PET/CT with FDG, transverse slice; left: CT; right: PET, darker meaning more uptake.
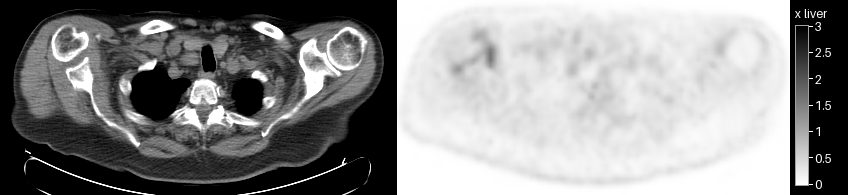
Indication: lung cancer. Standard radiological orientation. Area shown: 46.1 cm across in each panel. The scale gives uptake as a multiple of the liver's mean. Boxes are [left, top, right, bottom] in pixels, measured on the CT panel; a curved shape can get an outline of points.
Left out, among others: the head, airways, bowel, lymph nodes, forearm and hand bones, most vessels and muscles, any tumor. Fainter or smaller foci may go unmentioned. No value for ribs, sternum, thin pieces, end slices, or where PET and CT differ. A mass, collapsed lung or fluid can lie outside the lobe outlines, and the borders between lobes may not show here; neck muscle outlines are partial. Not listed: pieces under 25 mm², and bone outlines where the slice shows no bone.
The slice passes through the thoracic inlet.
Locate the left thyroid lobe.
At [206, 37, 227, 57].
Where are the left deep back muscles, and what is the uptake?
At [207, 124, 231, 143]; mean uptake 0.3 times the liver's.
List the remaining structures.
Left scapula: outline 312,39 315,40 316,48 326,54 340,73 327,74 319,91 304,101 291,117 278,120 264,135 271,123 292,110 306,94 305,71 300,62 300,53 302,47; mean uptake 0.4 times the liver's
Right thyroid lobe: [184, 38, 205, 50]
Right upper lobe: [132, 69, 188, 117]; mean uptake 0.2 times the liver's
Vertebrae (parts of three levels): [196, 80, 212, 85] and [190, 83, 216, 103] and [177, 110, 199, 125] and [208, 110, 231, 127]; mean uptake 0.6 times the liver's
Right deep back muscles: [171, 124, 198, 146]; mean uptake 0.3 times the liver's
Right scapula: outline 85,57 93,76 93,98 100,113 130,131 138,144 121,129 113,127 99,116 90,94 82,88 76,88 68,77 67,69; mean uptake 0.5 times the liver's
Right ribs: [139, 60, 155, 71] and [120, 81, 130, 94] and [176, 106, 187, 115] and [127, 111, 144, 123]
Right clavicle: [141, 21, 170, 33]
Left ribs: [252, 70, 266, 81] and [262, 97, 274, 108] and [225, 110, 258, 126]
Left upper lobe: [233, 80, 261, 114]
Right humerus: [52, 26, 87, 61]; mean uptake 0.5 times the liver's
Left humerus: [326, 28, 364, 70]; mean uptake 0.2 times the liver's
Left clavicle: [255, 23, 282, 39]
A focus of increased uptake lies at the level of the lower neck or upper chest, 13 cm right of the midline, next to the right scapula, at [91, 48, 95, 63]; peak uptake 1.7 times the liver's mean.